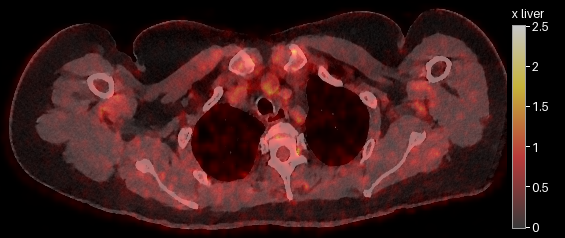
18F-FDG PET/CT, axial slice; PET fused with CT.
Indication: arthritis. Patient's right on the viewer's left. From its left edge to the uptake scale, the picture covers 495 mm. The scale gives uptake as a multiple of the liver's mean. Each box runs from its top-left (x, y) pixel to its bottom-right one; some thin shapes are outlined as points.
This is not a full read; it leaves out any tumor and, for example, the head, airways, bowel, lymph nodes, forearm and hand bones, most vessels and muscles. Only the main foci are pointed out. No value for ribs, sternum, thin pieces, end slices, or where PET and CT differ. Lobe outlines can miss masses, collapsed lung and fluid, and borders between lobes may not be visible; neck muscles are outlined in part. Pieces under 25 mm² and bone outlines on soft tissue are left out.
The slice passes through the chest.
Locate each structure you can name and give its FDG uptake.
On this slice:
Left upper lobe: (307, 77) to (370, 166); mean uptake 0.2 times the liver's
Right upper lobe: (190, 101) to (264, 182); mean uptake 0.2 times the liver's
Left deep back muscles: (292, 166) to (317, 192); mean uptake 0.5 times the liver's
Right deep back muscles: (255, 169) to (283, 195); mean uptake 0.5 times the liver's
Left clavicle: (285, 45) to (306, 70); mean uptake 0.9 times the liver's
Right clavicle: (228, 49) to (255, 74); mean uptake 0.8 times the liver's
Left humerus: (426, 54) to (451, 80); mean uptake 0.4 times the liver's
Right humerus: (85, 71) to (114, 97); mean uptake 0.5 times the liver's
Left scapula: outline (413, 132) (425, 134) (424, 142) (414, 146) (398, 170) (385, 177) (368, 196) (365, 190) (370, 189) (383, 175) (392, 171) (405, 157)
Right scapula: outline (141, 160) (147, 160) (152, 164) (158, 179) (170, 192) (182, 200) (192, 201) (195, 203) (195, 208) (190, 208) (165, 193) (158, 181) (150, 174) (141, 173) (136, 168) (136, 163)
Vertebrae (parts of two levels): (268, 124) to (292, 133) and (268, 135) to (301, 200); mean uptake 0.5 times the liver's
Right ribs: (203, 87) to (222, 111) and (178, 129) to (191, 148) and (261, 139) to (267, 152) and (193, 170) to (209, 185)
Left ribs: (318, 66) to (342, 86) and (360, 92) to (375, 108) and (297, 135) to (306, 148) and (361, 139) to (372, 162)